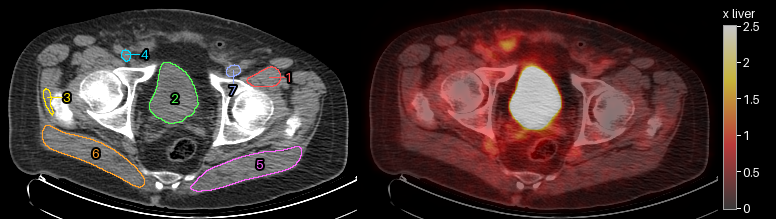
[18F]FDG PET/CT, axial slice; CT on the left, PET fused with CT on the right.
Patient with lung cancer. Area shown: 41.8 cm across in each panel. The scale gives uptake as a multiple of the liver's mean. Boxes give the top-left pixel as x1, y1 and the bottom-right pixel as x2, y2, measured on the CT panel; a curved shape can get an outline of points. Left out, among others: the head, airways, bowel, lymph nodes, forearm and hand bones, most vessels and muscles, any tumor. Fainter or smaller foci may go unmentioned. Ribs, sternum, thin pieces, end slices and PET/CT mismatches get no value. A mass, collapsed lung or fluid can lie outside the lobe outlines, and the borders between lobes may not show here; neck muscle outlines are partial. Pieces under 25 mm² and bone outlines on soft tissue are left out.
Pelvis.
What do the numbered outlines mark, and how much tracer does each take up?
1: left iliopsoas, mean uptake 0.3 times the liver's
2: urinary bladder, peak above 2.5 times the liver's mean, the top of the scale
3: right gluteus medius
4: right femoral vein
5: left gluteus maximus, mean uptake 0.3 times the liver's
6: right gluteus maximus, mean uptake 0.5 times the liver's
7: left external iliac or femoral vein
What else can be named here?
Left external iliac or femoral artery: x1=240 y1=60 x2=249 y2=68
Right femoral artery: x1=114 y1=45 x2=121 y2=53
Left gluteus medius: x1=279 y1=140 x2=292 y2=146
Right iliopsoas: x1=82 y1=46 x2=115 y2=65; mean uptake 0.5 times the liver's
Left hip bone around the acetabulum: x1=212 y1=76 x2=262 y2=145; mean uptake 0.4 times the liver's
Right hip bone around the acetabulum: outline 146,67 151,67 152,73 137,84 129,107 131,137 102,125 92,117 91,111 112,107 121,94 125,93 126,86 110,73 118,68; mean uptake 0.7 times the liver's
Sacrum: x1=142 y1=169 x2=181 y2=188 and x1=184 y1=175 x2=194 y2=179; mean uptake 0.5 times the liver's
Left femur: x1=232 y1=90 x2=273 y2=129 and x1=287 y1=117 x2=298 y2=134; mean uptake 0.2 times the liver's
Right femur: x1=79 y1=70 x2=122 y2=113 and x1=51 y1=94 x2=71 y2=121; mean uptake 0.4 times the liver's